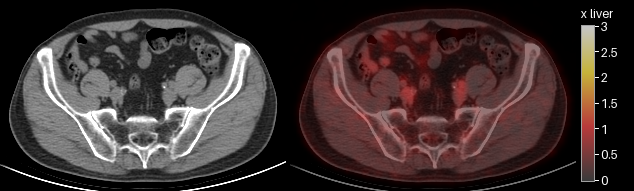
PET/CT with FDG, axial view; CT on the left, PET fused with CT on the right.
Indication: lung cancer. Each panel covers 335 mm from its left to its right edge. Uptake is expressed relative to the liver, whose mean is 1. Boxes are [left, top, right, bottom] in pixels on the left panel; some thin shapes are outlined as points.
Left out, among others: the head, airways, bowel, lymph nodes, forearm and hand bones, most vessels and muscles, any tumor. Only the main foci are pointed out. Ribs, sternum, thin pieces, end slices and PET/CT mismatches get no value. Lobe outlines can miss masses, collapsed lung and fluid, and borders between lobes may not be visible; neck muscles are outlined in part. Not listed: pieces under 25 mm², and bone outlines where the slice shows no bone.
Pelvic level.
Right iliac artery: [111, 81, 116, 86]. Left iliac vein: [163, 88, 176, 102]. The right iliac vein is at [110, 88, 121, 99]. Left paraspinal muscles, [150, 153, 169, 168], about 0.3 x liver. Right paraspinal muscles [117, 152, 139, 169]: about 0.3 x liver. The left gluteus maximus is at outline 245,125 250,126 249,134 234,149 196,167 181,167 185,160 205,144, about 0.2 x liver. Right gluteus maximus, outline 34,128 71,143 96,159 99,168 85,168 47,149 35,137, about 0.3 x liver. Left gluteus medius, outline 254,69 260,72 263,81 262,97 257,110 248,118 230,124 208,139 201,140 214,115 246,88, about 0.3 x liver. Right gluteus medius [24, 84, 83, 143]: about 0.3 x liver. The right gluteus minimus is at [35, 67, 40, 83]. Left iliopsoas muscle, [173, 61, 232, 106], about 0.2 x liver. The right iliopsoas muscle is at [55, 71, 109, 111], about 0.3 x liver. The left iliac bone is at outline 237,44 244,44 249,48 238,91 210,114 189,152 172,158 173,141 185,125 188,109 205,108 228,85 234,68, about 0.3 x liver. Right iliac bone, outline 44,48 51,50 52,72 59,93 78,112 93,112 92,119 114,146 113,161 95,155 78,123 48,95 44,86 43,70 37,57 38,52, about 0.4 x liver. Sacrum [92, 107, 188, 166]: about 0.3 x liver.